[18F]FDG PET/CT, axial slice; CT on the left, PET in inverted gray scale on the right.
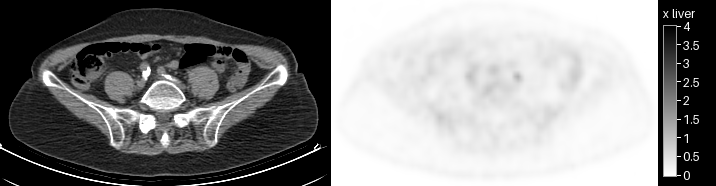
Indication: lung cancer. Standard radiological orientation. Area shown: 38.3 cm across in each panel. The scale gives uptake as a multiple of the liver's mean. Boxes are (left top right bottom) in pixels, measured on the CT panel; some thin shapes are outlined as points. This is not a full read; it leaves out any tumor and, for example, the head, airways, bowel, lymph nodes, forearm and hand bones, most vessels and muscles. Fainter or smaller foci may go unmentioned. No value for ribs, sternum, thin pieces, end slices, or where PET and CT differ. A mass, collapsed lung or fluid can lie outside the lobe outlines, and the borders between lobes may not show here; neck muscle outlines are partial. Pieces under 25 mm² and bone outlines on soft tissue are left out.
Level of the iliac crests.
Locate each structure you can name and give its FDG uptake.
Left common iliac artery at (158 66 170 77). Right common iliac artery at (140 63 149 75). The left iliac vein is at (170 79 182 87). Right common iliac vein at (136 78 145 88). Left deep back muscles, (171 131 202 152), mean uptake 0.3 times the liver's. The right deep back muscles are at (125 131 160 154), mean uptake 0.3 times the liver's. Left gluteus medius, outline 270,86 277,87 273,97 229,129 221,131 221,126 231,111, mean uptake 0.3 times the liver's. Right gluteus medius outline 50,88 62,90 92,109 103,120 106,132 103,133 95,125 72,112 50,93: mean uptake 0.3 times the liver's. The left psoas is at (188 68 216 97), mean uptake 0.3 times the liver's. Left iliacus at (216 90 247 104). The right psoas is at (105 72 133 99), mean uptake 0.3 times the liver's. Right iliacus at (80 93 106 104). Left ilium outline 280,65 286,72 285,81 261,89 231,108 218,126 216,142 209,145 204,130 215,110 257,88: mean uptake 0.4 times the liver's. Right ilium outline 45,70 87,100 111,108 123,130 122,143 118,147 111,144 108,126 95,109 66,90 46,84 42,76: mean uptake 0.5 times the liver's. The sacrum is at (176 107 214 124) and (114 109 152 125) and (163 134 166 140). Vertebra, (142 81 184 108) and (146 125 153 130), mean uptake 0.6 times the liver's.